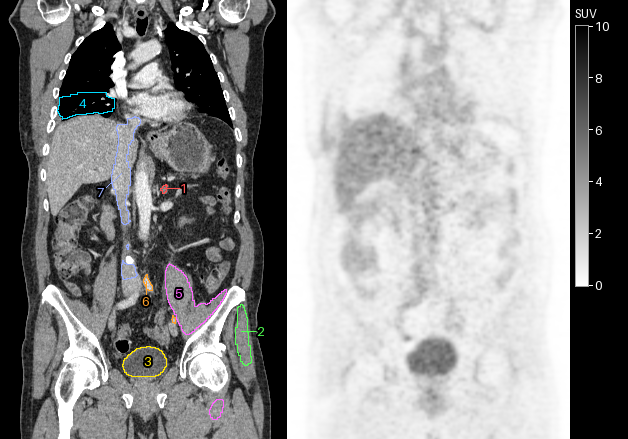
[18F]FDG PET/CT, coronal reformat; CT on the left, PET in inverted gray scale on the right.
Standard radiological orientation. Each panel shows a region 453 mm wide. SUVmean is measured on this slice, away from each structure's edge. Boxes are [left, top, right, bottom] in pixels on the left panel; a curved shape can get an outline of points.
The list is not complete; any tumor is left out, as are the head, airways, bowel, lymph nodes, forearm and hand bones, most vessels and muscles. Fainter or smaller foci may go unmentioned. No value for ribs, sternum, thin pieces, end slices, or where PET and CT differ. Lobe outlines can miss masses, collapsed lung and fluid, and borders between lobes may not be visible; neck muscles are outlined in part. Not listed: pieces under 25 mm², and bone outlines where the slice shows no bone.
The plane lies in the middle of the trunk.
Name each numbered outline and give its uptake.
1: left adrenal gland
2: left gluteus medius, SUVmean 0.9
3: urinary bladder, peak SUV 6.3 in this picture
4: right middle lobe, SUVmean 0.8
5: left iliopsoas, SUVmean 0.9
6: left iliac or femoral artery
7: inferior vena cava, SUVmean 2.8
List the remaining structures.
Liver: [46, 115, 117, 214] and [127, 139, 137, 168]; SUVmean 3.6
Left lower lobe: [209, 114, 231, 125]
Right lower lobe: [101, 112, 111, 116]
Left upper lobe: [164, 22, 229, 116]; SUVmean 0.7
Right upper lobe: [59, 23, 120, 96]; SUVmean 0.6
Pancreas: [179, 173, 198, 179]
Stomach: [151, 122, 213, 171]; SUVmean 1.8
Myocardium: [162, 90, 189, 123]; SUVmean 2.4
Left atrium: [129, 89, 165, 118]; SUVmean 2.8
Right atrium: [127, 113, 133, 117]
Left ventricle: [162, 96, 176, 118]; SUVmean 2.5
Aorta: [134, 162, 151, 236] and [132, 41, 161, 65]; SUVmean 2.9
Right iliac artery: [116, 291, 138, 308]; SUVmean 2.7
Left iliac vein: [169, 322, 176, 335]
Left common iliac vein: [136, 280, 142, 291]
Right common iliac vein: [122, 281, 134, 295]; SUVmean 2.5
Right iliac vein: [108, 311, 114, 329]
Portal and splenic vein: [167, 175, 175, 179]
Pulmonary artery: [129, 62, 159, 86]; SUVmean 2.8
Right gluteus medius: [32, 303, 55, 385]; SUVmean 0.9
Left gluteus minimus: [221, 311, 239, 370]; SUVmean 1.0
Right gluteus minimus: [48, 312, 69, 377]; SUVmean 1.0
Right iliopsoas: [63, 261, 115, 333] and [74, 411, 78, 419]; SUVmean 0.8
Left ilium and acetabulum: outline 233,285 243,290 243,299 232,306 223,319 217,338 217,341 222,343 223,350 220,351 218,357 203,355 197,357 191,363 188,362 185,365 185,376 182,377 179,374 179,367 181,366 181,357 188,338 215,312 228,289; SUVmean 1.2
Left inferior pubic (ischiopubic) ramus: [157, 392, 165, 407]
Right ilium and acetabulum: outline 47,285 55,285 69,310 95,336 107,371 107,378 104,381 101,378 101,371 98,368 96,370 86,361 66,361 64,354 66,349 70,347 68,325 65,317 55,306 46,299 42,301 42,292; SUVmean 1.2
Right inferior pubic (ischiopubic) ramus: [122, 393, 131, 407]
Left clavicle: [180, 6, 191, 15]
Right clavicle: [92, 6, 102, 15]
Left femur: [188, 353, 226, 391]; SUVmean 0.8
Right femur: [55, 357, 97, 438]; SUVmean 0.8
Left humerus: [218, 0, 248, 21]; SUVmean 0.6
Right humerus: [37, 0, 69, 25]; SUVmean 0.5
Right scapula: [75, 4, 78, 8]
Vertebra: [135, 0, 144, 3]
Right ribs: [91, 21, 104, 30] and [75, 36, 83, 45] and [65, 53, 69, 61] and [59, 70, 65, 78] and [54, 88, 58, 97] and [51, 106, 56, 117] and [47, 119, 53, 131] and [43, 143, 48, 153] and [40, 169, 44, 179] and [43, 199, 47, 209]
Left ribs: [176, 21, 189, 30] and [198, 36, 205, 43] and [210, 53, 215, 63] and [218, 72, 222, 80] and [223, 90, 228, 100] and [228, 107, 234, 119] and [235, 127, 241, 140] and [237, 154, 241, 166] and [235, 184, 239, 196] and [235, 212, 239, 219]